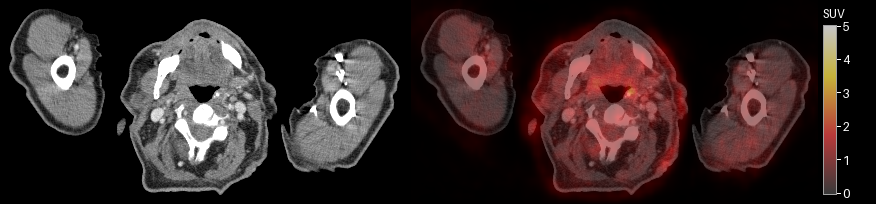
[18F]FDG PET/CT, axial view; CT on the left, PET fused with CT on the right.
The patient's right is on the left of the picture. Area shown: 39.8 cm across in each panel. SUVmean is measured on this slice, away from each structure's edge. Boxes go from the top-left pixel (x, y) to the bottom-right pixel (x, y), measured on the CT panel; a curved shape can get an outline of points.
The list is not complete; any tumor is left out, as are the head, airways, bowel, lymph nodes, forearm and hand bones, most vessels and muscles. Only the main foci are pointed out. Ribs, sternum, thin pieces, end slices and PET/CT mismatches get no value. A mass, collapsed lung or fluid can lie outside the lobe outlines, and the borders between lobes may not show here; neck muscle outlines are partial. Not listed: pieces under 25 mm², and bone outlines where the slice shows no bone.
Level of the upper cervical spine.
The left humerus is at (330, 88) to (354, 126), SUVmean 0.8. Right humerus (51, 56) to (75, 90): SUVmean 0.8. The cervical vertebrae (parts of two levels) are at (176, 105) to (183, 116) and (193, 105) to (212, 123) and (209, 116) to (223, 124) and outline (179, 119) (186, 122) (189, 133) (195, 141) (203, 142) (215, 137) (206, 148) (202, 160) (196, 160) (199, 150) (197, 146) (190, 156) (189, 142) (175, 126) and (213, 127) to (226, 140).